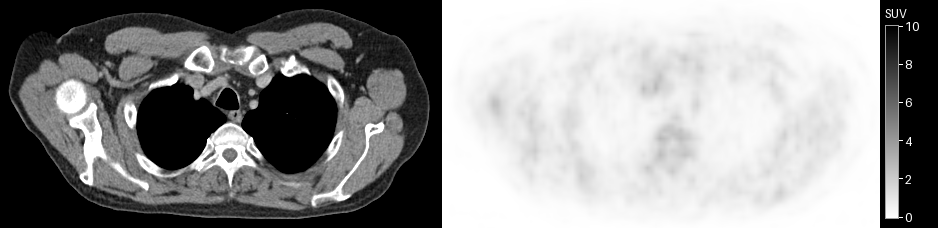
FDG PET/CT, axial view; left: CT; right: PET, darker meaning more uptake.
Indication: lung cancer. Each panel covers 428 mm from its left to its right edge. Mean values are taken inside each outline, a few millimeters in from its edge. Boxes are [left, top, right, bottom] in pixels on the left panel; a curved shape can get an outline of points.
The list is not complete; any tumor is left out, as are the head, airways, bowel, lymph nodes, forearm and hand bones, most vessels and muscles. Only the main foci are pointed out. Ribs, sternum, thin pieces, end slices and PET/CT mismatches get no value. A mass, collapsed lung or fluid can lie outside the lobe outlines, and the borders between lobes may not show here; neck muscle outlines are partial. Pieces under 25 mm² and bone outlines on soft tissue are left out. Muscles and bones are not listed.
Thoracic level.
Left lower lobe, [260, 147, 321, 172], SUVmean 0.4. Left upper lobe [242, 74, 335, 150]: SUVmean 0.4. The right upper lobe is at [137, 85, 224, 167], SUVmean 0.4.